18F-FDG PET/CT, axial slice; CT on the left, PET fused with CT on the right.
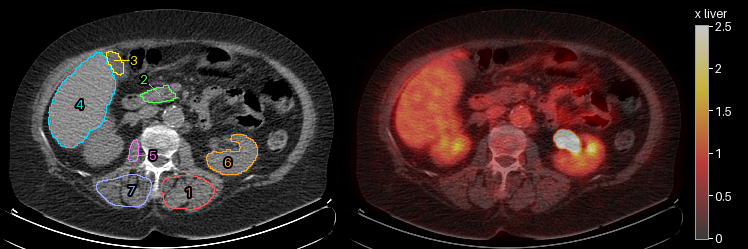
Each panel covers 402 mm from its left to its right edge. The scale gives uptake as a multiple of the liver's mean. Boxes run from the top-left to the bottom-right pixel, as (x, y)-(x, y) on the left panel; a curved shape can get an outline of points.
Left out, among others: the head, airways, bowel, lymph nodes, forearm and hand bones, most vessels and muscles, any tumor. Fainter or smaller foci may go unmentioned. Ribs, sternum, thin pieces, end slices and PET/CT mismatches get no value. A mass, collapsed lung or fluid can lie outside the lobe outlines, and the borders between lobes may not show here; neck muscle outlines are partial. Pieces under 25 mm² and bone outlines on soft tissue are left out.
The slice passes through the abdomen.
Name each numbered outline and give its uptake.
1: left deep back muscles, mean uptake 0.3 times the liver's
2: pancreas, mean uptake 0.6 times the liver's
3: gallbladder
4: liver, mean uptake on this slice 1.1 times the whole liver's mean
5: right psoas
6: left kidney, mean uptake 1.2 times the liver's
7: right deep back muscles, mean uptake 0.3 times the liver's
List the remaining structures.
Right kidney: (83, 120)-(123, 165); mean uptake 1.2 times the liver's
Stomach: (217, 57)-(228, 65)
Aorta: (162, 105)-(183, 125); mean uptake 0.9 times the liver's
Inferior vena cava: (139, 105)-(157, 118)
Left psoas: (179, 142)-(192, 165)
Vertebra: (142, 126)-(177, 157) and outline (145, 160) (156, 168) (170, 162) (175, 169) (161, 171) (155, 188) (155, 173) (140, 166); mean uptake 0.6 times the liver's
Right rib: (77, 171)-(87, 175)
Left rib: (243, 174)-(254, 180)
On PET there is increased uptake at (207, 130)-(232, 153) and (241, 146)-(246, 151), in or next to the left kidney (highest among them: peak above 2.5 times the liver's mean, the top of the scale).